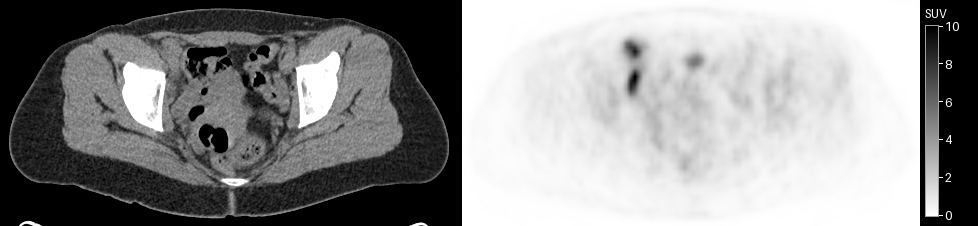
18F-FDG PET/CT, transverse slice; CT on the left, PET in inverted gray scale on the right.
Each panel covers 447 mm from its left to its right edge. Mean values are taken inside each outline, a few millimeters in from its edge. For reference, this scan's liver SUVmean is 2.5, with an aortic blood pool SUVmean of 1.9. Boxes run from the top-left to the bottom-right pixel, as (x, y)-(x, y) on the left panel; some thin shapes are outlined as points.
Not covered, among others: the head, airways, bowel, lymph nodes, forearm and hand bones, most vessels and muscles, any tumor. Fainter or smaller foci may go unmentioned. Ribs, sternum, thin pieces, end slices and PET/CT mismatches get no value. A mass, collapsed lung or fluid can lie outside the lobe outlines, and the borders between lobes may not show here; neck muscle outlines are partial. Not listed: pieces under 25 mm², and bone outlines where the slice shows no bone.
Pelvic level.
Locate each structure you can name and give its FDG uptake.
| Structure | Location | Uptake |
|---|---|---|
| left external iliac or femoral artery | (286, 47)-(296, 57) | - |
| right external iliac or femoral artery | (160, 48)-(168, 57) | - |
| left external iliac or femoral vein | (280, 54)-(291, 72) | - |
| right external iliac or femoral vein | (168, 54)-(178, 69) | - |
| left gluteus maximus | outline (389, 110) (398, 124) (398, 138) (385, 149) (316, 167) (284, 181) (274, 183) (263, 178) (274, 162) (300, 145) (373, 121) | SUVmean 0.7 |
| right gluteus maximus | outline (69, 111) (89, 124) (161, 145) (175, 158) (204, 171) (207, 183) (177, 180) (131, 161) (78, 149) (66, 133) | SUVmean 0.7 |
| left gluteus medius | (342, 48)-(390, 126) | SUVmean 1.2 |
| right gluteus medius | (63, 61)-(104, 124) | SUVmean 0.8 |
| left gluteus minimus | outline (351, 51) (356, 54) (351, 64) (356, 79) (355, 92) (342, 112) (329, 120) | SUVmean 1.1 |
| right gluteus minimus | (97, 68)-(130, 118) | SUVmean 0.9 |
| left iliopsoas | (297, 31)-(345, 61) | SUVmean 0.9 |
| right iliopsoas | (111, 36)-(162, 69) | SUVmean 0.9 |
| left ilium and acetabulum | (297, 51)-(339, 127) | SUVmean 1.9 |
| right ilium and acetabulum | (123, 62)-(165, 130) | SUVmean 1.8 |
| coccyx or lowest sacrum | (223, 178)-(245, 184) | - |
There is also increased uptake at (165, 66)-(179, 95), (162, 40)-(179, 60) and (226, 56)-(239, 67) (brightest of these: peak above SUV 10, the top of the scale).